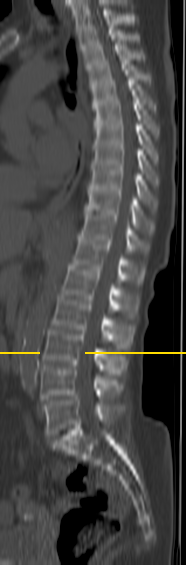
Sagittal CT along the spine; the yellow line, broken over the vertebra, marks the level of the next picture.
The line crosses the L3 vertebral body.
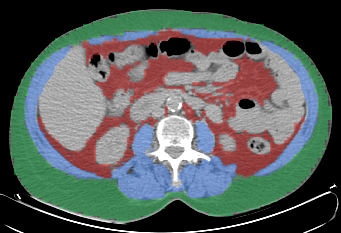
CT, axial slice, soft-tissue window, with three tissues tinted.
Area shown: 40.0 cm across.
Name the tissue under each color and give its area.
Red: visceral fat, 136 cm²
Blue: skeletal muscle, 128 cm²
Green: subcutaneous fat, 203 cm²